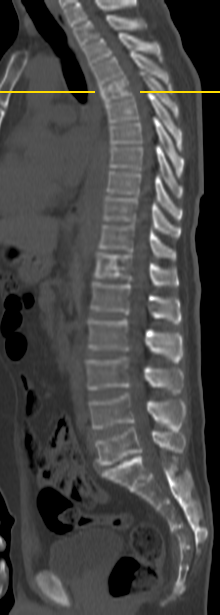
The yellow line on this side view shows where the following axial slice lies.
The slice is at T5.
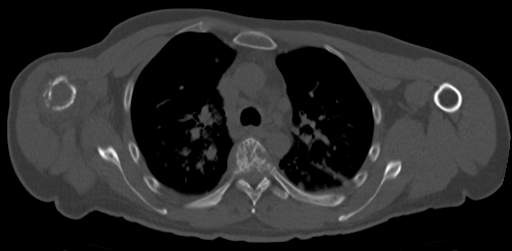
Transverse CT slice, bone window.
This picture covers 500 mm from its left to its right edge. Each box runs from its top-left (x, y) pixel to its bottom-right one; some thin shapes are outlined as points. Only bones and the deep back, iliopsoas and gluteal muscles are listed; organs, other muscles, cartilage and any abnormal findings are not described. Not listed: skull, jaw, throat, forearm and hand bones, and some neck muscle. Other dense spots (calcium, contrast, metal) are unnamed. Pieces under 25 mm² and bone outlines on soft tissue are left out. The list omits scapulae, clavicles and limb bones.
| Structure | Location |
|---|---|
| T5 vertebra | (237, 137) to (270, 172) and (237, 183) to (268, 204) |
| part of T6 | (274, 188) to (287, 198) and (257, 177) to (270, 187) and (237, 180) to (250, 187) |
| left 2nd rib | (326, 45) to (345, 61) |
| left 3rd rib | (372, 103) to (380, 124) |
| left 4th rib | (368, 145) to (379, 161) |
| left 5th rib | (354, 173) to (367, 185) |
| left 6th rib | outline (272, 167) (305, 193) (333, 194) (344, 198) (334, 206) (323, 206) (293, 197) (270, 174) |
| right 2nd rib | (177, 22) to (202, 33) |
| right 3rd rib | (124, 82) to (133, 112) |
| right 4th rib | (129, 142) to (139, 164) |
| right 5th rib | (144, 176) to (159, 193) |
| right 6th rib | outline (232, 173) (233, 179) (215, 204) (201, 207) (189, 206) (189, 203) (213, 194) (231, 178) |
| sternum | (233, 30) to (276, 49) |
| left deep back muscles | (258, 194) to (291, 216) |
| right deep back muscles | (220, 193) to (250, 215) |